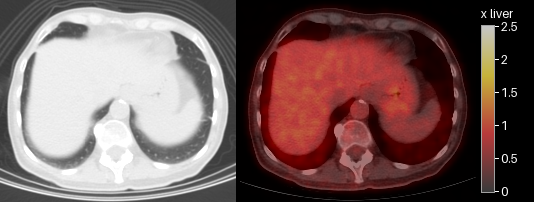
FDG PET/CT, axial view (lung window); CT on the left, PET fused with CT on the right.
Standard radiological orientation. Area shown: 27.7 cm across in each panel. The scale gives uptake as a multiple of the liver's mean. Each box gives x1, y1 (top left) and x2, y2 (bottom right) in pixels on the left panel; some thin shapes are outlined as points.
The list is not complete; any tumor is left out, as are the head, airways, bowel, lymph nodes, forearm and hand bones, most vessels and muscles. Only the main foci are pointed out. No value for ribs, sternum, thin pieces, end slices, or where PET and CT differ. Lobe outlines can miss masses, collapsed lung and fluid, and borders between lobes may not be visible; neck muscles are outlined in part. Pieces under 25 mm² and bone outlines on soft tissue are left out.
Level of the lung bases and upper abdomen.
Liver, x1=32 y1=42 x2=156 y2=150, here 0.9 times the whole liver's mean. Lower lobe of the left lung, outline 185,51 192,52 195,58 206,60 211,73 211,124 206,141 197,153 177,163 157,162 150,159 135,140 130,127 130,106 135,111 136,124 154,141 167,145 183,141 192,134 202,119 203,111 193,77 175,63 178,55, about 0.3 x liver. Lower lobe of the right lung at outline 32,54 35,54 30,74 25,127 31,142 45,154 61,156 76,150 88,133 91,115 112,99 107,113 93,125 92,132 96,141 93,150 76,167 53,167 32,153 26,145 22,133 21,92 26,64. The middle lobe of the right lung is at x1=41 y1=22 x2=88 y2=42. Upper lobe of the left lung: x1=171 y1=32 x2=204 y2=59. Spleen x1=149 y1=101 x2=197 y2=138: about 0.5 x liver. The stomach with its contents is at x1=132 y1=70 x2=177 y2=122, about 0.9 x liver. Aorta x1=111 y1=100 x2=129 y2=118: about 0.7 x liver. IVC: x1=97 y1=92 x2=101 y2=96. Left paraspinal muscles x1=124 y1=162 x2=159 y2=179: about 0.3 x liver. Right paraspinal muscles, x1=78 y1=165 x2=112 y2=182, about 0.3 x liver. Vertebrae (parts of two levels): x1=95 y1=120 x2=130 y2=150 and x1=123 y1=151 x2=131 y2=157 and x1=101 y1=152 x2=108 y2=160 and outline 129,158 130,160 121,169 121,182 116,182 114,172 100,161 117,163. Right ribs: x1=37 y1=30 x2=47 y2=41 and x1=20 y1=60 x2=25 y2=72 and x1=17 y1=86 x2=20 y2=96 and x1=17 y1=112 x2=20 y2=125 and x1=24 y1=146 x2=36 y2=161 and x1=62 y1=169 x2=76 y2=174. The left ribs are at x1=195 y1=39 x2=204 y2=50 and x1=210 y1=65 x2=216 y2=77 and x1=214 y1=89 x2=217 y2=97 and x1=212 y1=112 x2=216 y2=123 and x1=194 y1=146 x2=207 y2=159 and x1=153 y1=163 x2=168 y2=168.